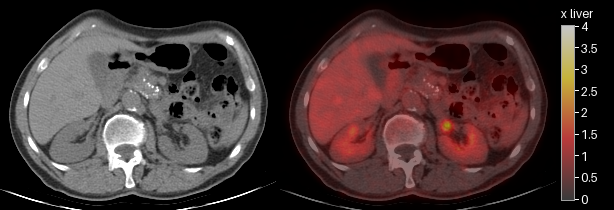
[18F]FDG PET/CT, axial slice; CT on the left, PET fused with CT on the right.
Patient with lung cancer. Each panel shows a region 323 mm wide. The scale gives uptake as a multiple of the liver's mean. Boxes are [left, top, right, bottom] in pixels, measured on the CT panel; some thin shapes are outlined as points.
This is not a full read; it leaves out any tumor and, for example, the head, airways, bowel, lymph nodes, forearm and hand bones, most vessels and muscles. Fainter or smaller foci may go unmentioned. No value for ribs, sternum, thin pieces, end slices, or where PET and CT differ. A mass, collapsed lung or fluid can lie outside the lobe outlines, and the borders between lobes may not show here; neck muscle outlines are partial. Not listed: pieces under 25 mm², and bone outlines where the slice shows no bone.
Abdominal level.
[{"structure": "gallbladder", "location": "[88, 52, 106, 83]", "uptake": "about 0.4 x liver"}, {"structure": "left kidney", "location": "[158, 123, 207, 162]", "uptake": "about 1.1 x liver"}, {"structure": "right kidney", "location": "[50, 121, 93, 161]", "uptake": "about 1.3 x liver"}, {"structure": "liver", "location": "[29, 30, 142, 143]", "uptake": "here 1.0 times the whole liver's mean"}, {"structure": "pancreas", "location": "[114, 80, 122, 87]"}, {"structure": "spleen", "location": "[225, 106, 247, 144]"}, {"structure": "stomach with its contents", "location": "[136, 44, 190, 71]", "uptake": "about 0.3 x liver"}, {"structure": "aorta", "location": "[122, 90, 140, 110]", "uptake": "about 0.7 x liver"}, {"structure": "IVC", "location": "[100, 91, 117, 107]"}, {"structure": "left paraspinal muscles", "location": "[135, 161, 191, 190]", "uptake": "about 0.3 x liver"}, {"structure": "right paraspinal muscles", "location": "[64, 167, 123, 190]", "uptake": "about 0.3 x liver"}, {"structure": "left psoas muscle", "location": "[147, 128, 153, 149]"}, {"structure": "right psoas muscle", "location": "[97, 138, 103, 154]"}, {"structure": "vertebrae (parts of two levels)", "location": "[103, 115, 143, 170] and [134, 150, 144, 163] and outline 134,158 138,162 130,170 133,185 128,187 126,186 126,173 124,169 115,165 117,160 128,163", "uptake": "about 0.8 x liver"}, {"structure": "right ribs", "location": "[38, 64, 43, 70] and [24, 92, 28, 105] and [28, 138, 36, 151] and [52, 163, 67, 170]"}, {"structure": "left ribs", "location": "[251, 108, 254, 117] and [231, 145, 240, 157] and [185, 168, 200, 171]"}]
Increased uptake in or close to the left kidney lies at [163, 122, 170, 129]; up to 2.9 x liver.